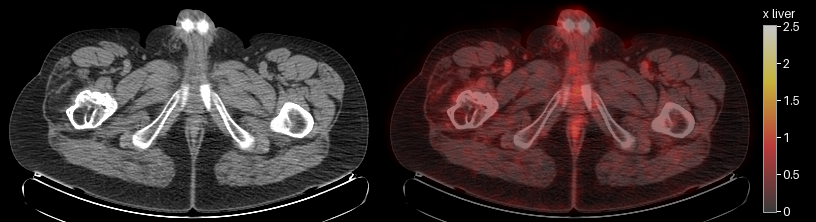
PET/CT with FDG, axial slice; left: CT; right: fused PET/CT.
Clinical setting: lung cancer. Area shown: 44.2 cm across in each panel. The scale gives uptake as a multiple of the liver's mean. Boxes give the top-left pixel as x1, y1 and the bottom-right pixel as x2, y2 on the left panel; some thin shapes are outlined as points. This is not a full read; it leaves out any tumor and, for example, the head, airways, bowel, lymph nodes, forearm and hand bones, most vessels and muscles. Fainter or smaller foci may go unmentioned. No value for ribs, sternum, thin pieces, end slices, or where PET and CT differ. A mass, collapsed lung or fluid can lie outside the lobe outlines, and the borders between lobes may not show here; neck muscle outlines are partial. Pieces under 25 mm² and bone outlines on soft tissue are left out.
The slice passes through the pelvis.
Outlined structures:
Left gluteus maximus: x1=217 y1=143 x2=323 y2=184; mean uptake 0.3 times the liver's
Right gluteus maximus: x1=55 y1=136 x2=171 y2=184; mean uptake 0.3 times the liver's
Right iliopsoas: x1=96 y1=78 x2=109 y2=90
Left inferior pubic (ischiopubic) ramus and ischium: outline 206,89 218,96 231,119 253,138 251,146 242,148 233,138 218,110 208,99; mean uptake 0.2 times the liver's
Right inferior pubic (ischiopubic) ramus and ischium: outline 177,91 182,91 183,97 168,114 149,145 145,148 135,146 133,135 155,120; mean uptake 0.3 times the liver's
Left femur: x1=271 y1=102 x2=313 y2=137; mean uptake 0.3 times the liver's
Right femur: x1=67 y1=90 x2=116 y2=128; mean uptake 0.4 times the liver's